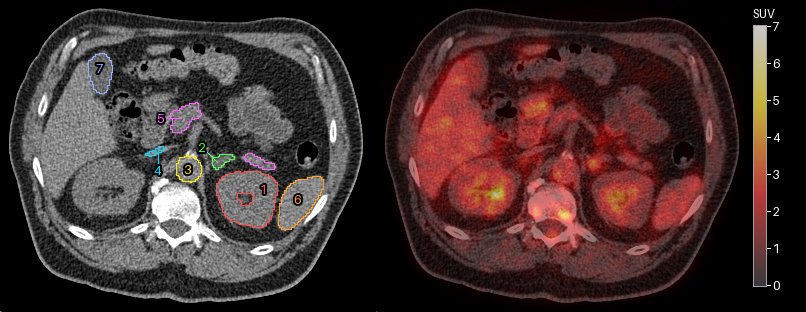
PET/CT with FDG, axial slice; left: CT; right: fused PET/CT.
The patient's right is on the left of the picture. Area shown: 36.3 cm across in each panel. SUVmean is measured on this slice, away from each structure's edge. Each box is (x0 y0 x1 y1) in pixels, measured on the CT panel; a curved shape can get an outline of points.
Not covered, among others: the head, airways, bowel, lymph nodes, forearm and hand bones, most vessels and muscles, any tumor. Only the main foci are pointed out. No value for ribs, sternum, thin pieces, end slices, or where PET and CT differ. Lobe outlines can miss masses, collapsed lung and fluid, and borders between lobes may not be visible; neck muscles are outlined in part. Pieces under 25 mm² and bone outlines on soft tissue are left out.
Abdominal level.
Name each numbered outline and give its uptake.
1: left kidney, mean SUV 2.0
2: left adrenal
3: aorta, mean SUV 2.3
4: IVC
5: pancreas, mean SUV 1.7
6: spleen, mean SUV 2.0
7: gallbladder, mean SUV 1.7
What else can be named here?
Right kidney: (72 157 144 215); mean SUV 2.4
Liver: (41 62 115 196) and (147 45 171 53); mean SUV 2.3
Portal or splenic vein: (209 122 218 132)
Left paraspinal muscles: (178 245 254 278); mean SUV 0.8
Right paraspinal muscles: (92 237 166 267); mean SUV 0.7
Vertebra: (152 190 200 247); mean SUV 3.0
Right ribs: (39 94 46 113) and (33 157 41 182) and (130 224 148 232) and (68 225 91 238)
Left ribs: (330 119 335 141) and (306 194 328 221) and (200 224 220 241) and (252 245 272 253)
Increased uptake in or close to the right kidney lies at (111 187 127 199); SUV up to 6.7 here.